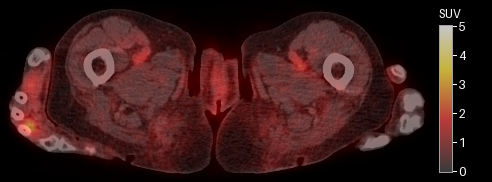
18F-FDG PET/CT, axial view; fused image.
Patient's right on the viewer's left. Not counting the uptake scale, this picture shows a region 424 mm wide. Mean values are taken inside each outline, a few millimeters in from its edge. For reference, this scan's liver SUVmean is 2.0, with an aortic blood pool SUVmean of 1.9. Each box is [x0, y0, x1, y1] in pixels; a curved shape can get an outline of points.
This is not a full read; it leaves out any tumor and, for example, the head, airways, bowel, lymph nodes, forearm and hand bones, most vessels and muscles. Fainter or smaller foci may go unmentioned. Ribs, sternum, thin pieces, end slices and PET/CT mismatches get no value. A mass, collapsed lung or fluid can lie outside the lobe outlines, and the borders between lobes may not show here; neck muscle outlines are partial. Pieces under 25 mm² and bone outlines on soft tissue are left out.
Upper thighs.
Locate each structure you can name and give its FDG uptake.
The left gluteus maximus is at [284, 100, 349, 148], SUVmean 0.8. Right gluteus maximus, outline 91,97 101,97 110,116 119,125 138,131 143,139 140,142 127,141 93,124 85,111, SUVmean 0.7. The left femur is at [323, 53, 353, 90], SUVmean 0.6. Right femur [83, 48, 114, 85]: SUVmean 0.6.